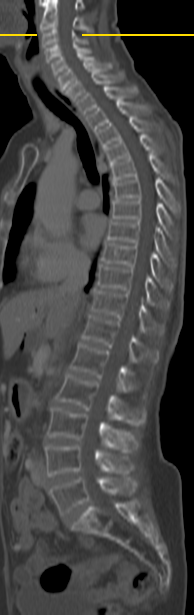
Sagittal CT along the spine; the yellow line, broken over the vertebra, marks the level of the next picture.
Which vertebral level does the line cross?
The line crosses the C3 vertebral body.
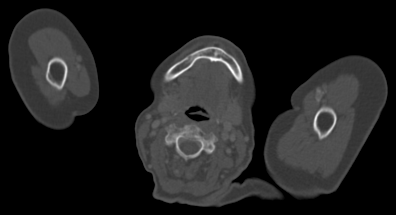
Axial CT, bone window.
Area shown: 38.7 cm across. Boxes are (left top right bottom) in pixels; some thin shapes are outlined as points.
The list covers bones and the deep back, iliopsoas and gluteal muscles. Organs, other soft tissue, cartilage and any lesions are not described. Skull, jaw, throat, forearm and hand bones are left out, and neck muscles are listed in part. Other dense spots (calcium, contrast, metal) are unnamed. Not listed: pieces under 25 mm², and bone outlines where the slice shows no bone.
[{"structure": "C3 vertebra", "location": "(165 124 216 160)"}, {"structure": "left humerus", "location": "(313 104 336 138)"}, {"structure": "right humerus", "location": "(46 55 67 89)"}]